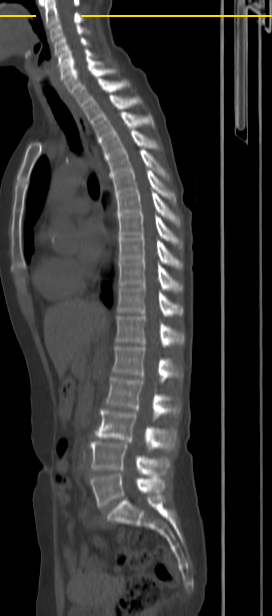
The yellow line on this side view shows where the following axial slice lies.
The line crosses the C2 vertebral body.
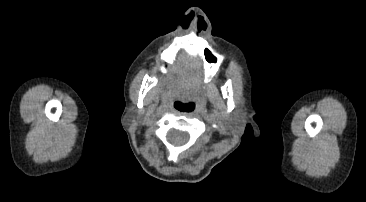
Transverse CT slice, soft-tissue window.
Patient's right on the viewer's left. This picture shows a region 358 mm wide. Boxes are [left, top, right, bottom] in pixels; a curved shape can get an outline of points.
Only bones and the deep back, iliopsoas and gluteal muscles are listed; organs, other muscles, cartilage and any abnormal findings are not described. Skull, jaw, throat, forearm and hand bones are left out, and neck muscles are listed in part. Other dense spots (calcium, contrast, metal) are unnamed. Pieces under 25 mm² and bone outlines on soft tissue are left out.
Part of C1: [200, 122, 204, 131]. The C2 vertebra is at [158, 114, 200, 160]. Left humerus: [305, 114, 322, 136]. Right humerus at [45, 99, 61, 121].